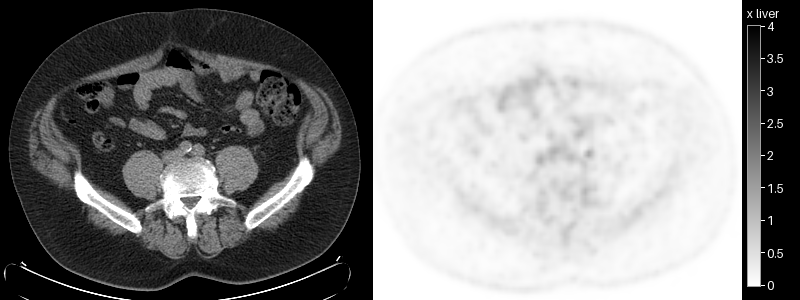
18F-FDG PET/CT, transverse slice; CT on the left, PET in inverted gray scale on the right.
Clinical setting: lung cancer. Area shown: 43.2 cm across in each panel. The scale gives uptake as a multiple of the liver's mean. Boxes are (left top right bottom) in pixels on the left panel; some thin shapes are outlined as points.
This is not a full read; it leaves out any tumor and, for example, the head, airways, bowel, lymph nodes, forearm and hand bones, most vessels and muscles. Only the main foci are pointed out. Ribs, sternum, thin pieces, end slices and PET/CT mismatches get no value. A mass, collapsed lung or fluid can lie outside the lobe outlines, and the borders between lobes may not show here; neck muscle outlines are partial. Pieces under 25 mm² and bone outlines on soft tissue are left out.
Level of the iliac crests.
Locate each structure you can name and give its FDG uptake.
| Structure | Location | Uptake |
|---|---|---|
| left common iliac artery | (192 143 203 155) | - |
| right common iliac artery | (179 141 191 152) | - |
| left deep back muscles | (199 217 243 253) | mean uptake 0.4 times the liver's |
| right deep back muscles | (143 219 185 254) | mean uptake 0.4 times the liver's |
| left gluteus medius | (270 217 286 227) and (290 208 294 213) | - |
| right gluteus medius | (87 210 120 234) | - |
| left psoas | (216 147 254 190) | mean uptake 0.3 times the liver's |
| right psoas | (124 152 161 197) | mean uptake 0.3 times the liver's |
| left ilium | outline 307,163 312,170 308,183 280,208 254,227 248,228 248,214 279,193 295,172 303,170 | mean uptake 0.5 times the liver's |
| right ilium | outline 78,174 104,200 133,215 140,230 133,232 125,228 83,201 75,189 75,178 | mean uptake 0.5 times the liver's |
| vertebrae (parts of two levels) | (146 168 235 217) and (199 205 206 211) and (174 207 185 215) and (186 217 195 235) | mean uptake 0.7 times the liver's |